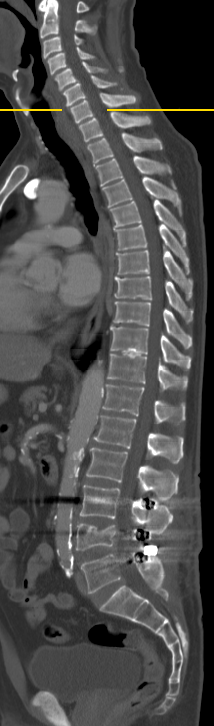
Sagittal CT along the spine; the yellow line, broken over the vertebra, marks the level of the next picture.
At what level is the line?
The slice is at C7.
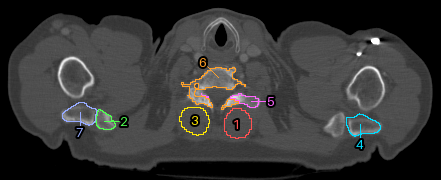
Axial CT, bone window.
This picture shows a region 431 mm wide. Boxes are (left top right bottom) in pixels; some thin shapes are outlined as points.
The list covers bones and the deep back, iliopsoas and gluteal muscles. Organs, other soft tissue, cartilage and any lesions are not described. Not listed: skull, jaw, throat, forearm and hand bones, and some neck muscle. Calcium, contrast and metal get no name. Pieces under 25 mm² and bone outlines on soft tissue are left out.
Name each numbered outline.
1: left deep back muscles (part)
2: right clavicle
3: right deep back muscles (part)
4: left scapula
5: T1 vertebra
6: C7 vertebra
7: right scapula
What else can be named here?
Left clavicle: (324 113 345 136)
Left humerus: (346 64 385 113)
Right humerus: (57 55 94 101)